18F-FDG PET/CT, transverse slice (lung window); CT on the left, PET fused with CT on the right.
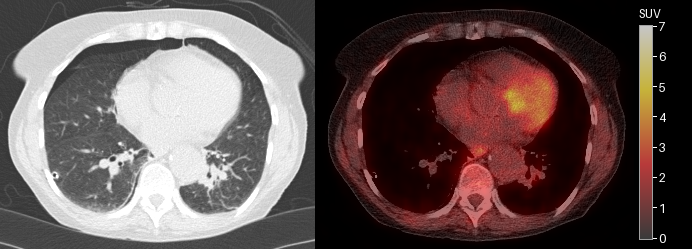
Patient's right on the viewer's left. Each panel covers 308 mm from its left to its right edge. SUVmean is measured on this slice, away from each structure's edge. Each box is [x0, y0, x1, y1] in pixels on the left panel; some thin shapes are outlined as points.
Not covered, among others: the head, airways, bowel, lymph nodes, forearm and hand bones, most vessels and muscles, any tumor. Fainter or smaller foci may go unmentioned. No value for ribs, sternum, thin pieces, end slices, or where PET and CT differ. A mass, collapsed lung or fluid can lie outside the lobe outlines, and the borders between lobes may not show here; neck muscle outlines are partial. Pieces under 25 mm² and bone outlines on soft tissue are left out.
The slice passes through the chest.
| Structure | Location | Uptake |
|---|---|---|
| left lower lobe | [179, 137, 267, 213] and [206, 168, 211, 178] | SUVmean about 0.6 |
| right lower lobe | [47, 128, 150, 212] | SUVmean about 0.6 |
| right middle lobe | [44, 37, 180, 150] | SUVmean about 0.3 |
| left upper lobe | outline 187,37 212,39 235,52 255,72 270,111 267,141 234,141 217,136 238,110 241,82 233,69 220,59 196,45 185,45 | SUVmean about 0.5 |
| myocardium | outline 211,68 232,72 240,85 240,102 232,118 220,130 205,133 202,128 218,119 227,108 230,86 223,78 214,78 195,96 188,95 182,88 | SUVmean about 2.8 |
| left atrium | [142, 112, 200, 147] | SUVmean about 1.6 |
| right atrium | [113, 69, 150, 127] | SUVmean about 1.4 |
| left ventricle | [174, 79, 229, 128] | SUVmean about 3.2 |
| right ventricle | [159, 52, 213, 85] | SUVmean about 1.3 |
| aorta | [171, 146, 206, 182] and [151, 86, 172, 110] | SUVmean about 1.6 |
| left deep back muscles | [161, 213, 200, 230] | SUVmean about 1.2 |
| right deep back muscles | [119, 211, 150, 228] | SUVmean about 1.2 |
| sternum | [147, 26, 164, 38] | - |
| vertebrae (parts of two levels) | [141, 163, 173, 208] and [142, 206, 170, 225] | - |
| right ribs | [53, 60, 67, 75] and [37, 92, 46, 108] and [39, 129, 43, 147] and [45, 171, 61, 196] and [111, 188, 140, 216] | - |
| left ribs | [214, 36, 233, 50] and [251, 65, 266, 82] and [271, 105, 277, 124] and [267, 143, 272, 162] and [234, 189, 257, 216] and [172, 189, 197, 217] | - |